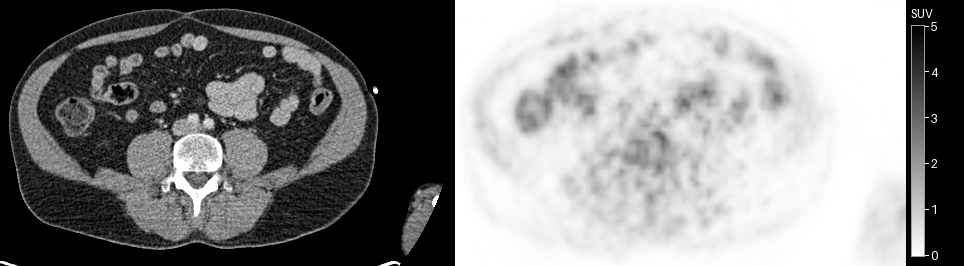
18F-FDG PET/CT, axial slice; left: CT; right: PET, darker meaning more uptake.
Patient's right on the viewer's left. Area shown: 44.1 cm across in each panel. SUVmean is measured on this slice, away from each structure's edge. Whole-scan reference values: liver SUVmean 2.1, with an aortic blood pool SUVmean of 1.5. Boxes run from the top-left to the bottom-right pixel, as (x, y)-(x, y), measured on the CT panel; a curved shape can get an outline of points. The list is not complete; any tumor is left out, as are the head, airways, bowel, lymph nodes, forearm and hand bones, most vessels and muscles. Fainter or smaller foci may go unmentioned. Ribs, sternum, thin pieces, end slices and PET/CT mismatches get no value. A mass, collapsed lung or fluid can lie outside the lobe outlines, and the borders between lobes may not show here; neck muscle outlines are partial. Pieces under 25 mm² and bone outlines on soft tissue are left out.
Abdominal level.
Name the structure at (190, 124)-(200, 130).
Left common iliac vein.
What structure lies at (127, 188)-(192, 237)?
Right deep back muscles, SUVmean about 0.8.
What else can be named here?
Right common iliac artery: (187, 113)-(198, 123)
Left psoas: (224, 130)-(264, 173); SUVmean about 0.8
Vertebra: (162, 133)-(221, 215) and (224, 182)-(231, 189); SUVmean about 1.9
Left common iliac artery: (202, 118)-(214, 129)
Right psoas: (128, 131)-(171, 175); SUVmean about 1.0
Left deep back muscles: (204, 185)-(267, 237); SUVmean about 0.7